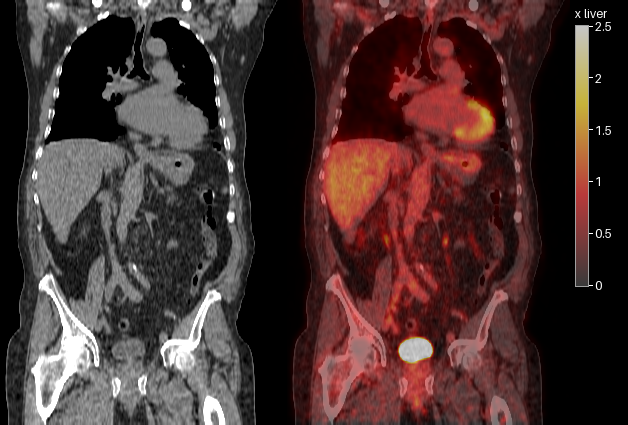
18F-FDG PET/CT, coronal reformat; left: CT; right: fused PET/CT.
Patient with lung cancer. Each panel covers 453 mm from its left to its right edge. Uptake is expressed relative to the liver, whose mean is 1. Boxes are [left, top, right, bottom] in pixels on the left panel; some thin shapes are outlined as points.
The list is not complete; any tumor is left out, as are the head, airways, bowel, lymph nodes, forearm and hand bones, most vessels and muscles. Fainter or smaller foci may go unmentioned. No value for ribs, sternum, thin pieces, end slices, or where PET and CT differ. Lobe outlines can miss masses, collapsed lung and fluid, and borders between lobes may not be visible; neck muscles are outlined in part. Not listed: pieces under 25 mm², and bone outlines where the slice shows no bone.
The plane lies in the middle of the trunk.
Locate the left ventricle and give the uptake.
At [166, 109, 197, 140]; mean uptake 1.1 times the liver's.
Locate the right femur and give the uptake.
At [32, 344, 89, 424]; mean uptake 0.5 times the liver's.
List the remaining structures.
Right gluteus minimus: [45, 300, 60, 349]; mean uptake 0.5 times the liver's
Stomach: [148, 153, 194, 183]; mean uptake 0.8 times the liver's
Right upper lobe: [59, 16, 134, 93]; mean uptake 0.2 times the liver's
Right clavicle: [93, 0, 101, 5]
Left femur: [203, 394, 224, 424] and [176, 350, 194, 371]; mean uptake 0.3 times the liver's
Right ribs: [98, 12, 107, 21] and [77, 28, 85, 33] and [64, 47, 69, 55] and [57, 69, 61, 74] and [53, 87, 58, 96] and [48, 109, 53, 118] and [45, 125, 49, 136] and [36, 147, 41, 158] and [32, 169, 36, 180] and [34, 194, 37, 202]
Right ilium and acetabulum: outline 45,275 52,275 55,290 60,299 63,300 66,308 94,337 98,353 98,365 94,365 94,356 90,352 86,352 85,349 80,349 79,346 63,346 61,343 64,328 58,306 46,290 39,290 40,281; mean uptake 0.6 times the liver's
Portal and splenic vein: [159, 187, 164, 193]
Left gluteus medius: [214, 309, 227, 340]; mean uptake 0.2 times the liver's
Vertebra: [137, 0, 150, 5]
Left kidney: [166, 237, 177, 246]
Aorta: [116, 166, 143, 240] and [146, 37, 166, 55]; mean uptake 0.8 times the liver's
Pulmonary artery: [154, 62, 171, 80] and [112, 84, 134, 90]; mean uptake 0.7 times the liver's
Left common iliac artery: [135, 272, 149, 290]
Left iliac vein: [120, 278, 141, 302]
Right pubic bone: [112, 378, 120, 396]
Left ilium and acetabulum: outline 208,291 215,291 216,294 219,294 220,299 214,299 204,312 199,343 196,346 184,346 176,361 172,362 172,365 163,365 161,358 162,347 167,341 189,340 195,319 199,315; mean uptake 0.4 times the liver's
Left pubic bone: [137, 375, 146, 393]
Inferior vena cava: [104, 147, 123, 174] and [102, 191, 110, 240] and [110, 247, 121, 274] and [129, 134, 137, 140]; mean uptake 0.7 times the liver's
Right gluteus medius: [29, 297, 50, 355]; mean uptake 0.4 times the liver's
Pancreas: [166, 191, 177, 202]
Left upper lobe: [151, 19, 215, 127] and [214, 144, 218, 149]; mean uptake 0.2 times the liver's
Left iliopsoas: outline 200,300 203,300 202,308 197,312 187,336 174,336 176,322 184,319 and [191, 359, 207, 393]; mean uptake 0.3 times the liver's
Left clavicle: [182, 0, 190, 8]
Left external iliac or femoral vein: [159, 331, 166, 343]
Spleen: [222, 187, 226, 193]
Right iliopsoas: [62, 259, 104, 327]; mean uptake 0.5 times the liver's
Right lower lobe: [46, 94, 123, 143]; mean uptake 0.2 times the liver's
Left ribs: [180, 22, 188, 27] and [196, 34, 203, 43] and [210, 56, 215, 61] and [214, 75, 218, 83] and [216, 97, 219, 105] and [219, 119, 224, 127] and [224, 137, 229, 149] and [228, 162, 232, 171] and [230, 184, 233, 196] and [227, 212, 234, 218]
Liver: [37, 141, 111, 243]; here 1.1 times the whole liver's mean
Right middle lobe: outline 79,87 101,87 100,96 104,100 104,105 98,102 97,99 93,99 92,96 86,96 85,93 67,93 66,96 59,96 59,94 65,94 66,91 78,91
Left gluteus minimus: [203, 309, 218, 349]; mean uptake 0.3 times the liver's
Right humerus: [48, 3, 58, 11]
Urinary bladder: [112, 341, 144, 358]; peak above 2.5 times the liver's mean, the top of the scale
Myocardium: outline 180,103 196,106 202,112 207,128 201,143 198,143 197,146 192,146 191,149 174,149 165,140 166,134 167,137 172,137 173,141 191,141 198,130 198,125 192,112 178,108; mean uptake 0.9 times the liver's
Left iliac artery: [165, 309, 175, 318]
Right common iliac vein: [105, 278, 117, 299]
Right iliac vein: [95, 322, 101, 330]
Left atrium: [121, 91, 177, 133]; mean uptake 0.7 times the liver's